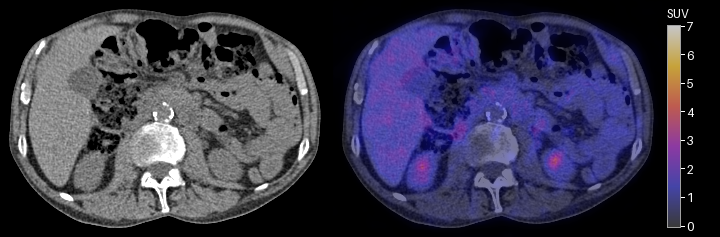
18F-FDG PET/CT, axial view; CT on the left, PET fused with CT on the right.
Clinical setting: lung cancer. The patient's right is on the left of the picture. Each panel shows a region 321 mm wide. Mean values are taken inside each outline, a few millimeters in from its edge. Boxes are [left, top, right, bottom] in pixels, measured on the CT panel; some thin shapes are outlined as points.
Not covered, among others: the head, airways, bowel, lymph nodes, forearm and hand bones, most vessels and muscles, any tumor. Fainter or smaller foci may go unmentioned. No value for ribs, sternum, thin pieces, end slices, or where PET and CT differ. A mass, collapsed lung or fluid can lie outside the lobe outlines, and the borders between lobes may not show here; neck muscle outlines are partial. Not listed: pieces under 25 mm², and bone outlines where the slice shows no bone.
Abdomen.
Structures:
- Gallbladder: [67, 64, 99, 97]; SUVmean 1.5
- Left kidney: [209, 149, 240, 178]; SUVmean 2.1
- Right kidney: [75, 153, 105, 189]; SUVmean 2.1
- Liver: [29, 26, 120, 186]; SUVmean 1.7
- Aorta: [153, 102, 172, 120]; SUVmean 1.0
- Inferior vena cava: [133, 112, 149, 125]
- Left deep back muscles: [170, 183, 231, 215]; SUVmean 0.5
- Right deep back muscles: [87, 190, 157, 218]; SUVmean 0.5
- Left psoas: [184, 132, 206, 171]; SUVmean 0.9
- Right psoas: [115, 142, 131, 180]; SUVmean 0.7
- Vertebrae (parts of two levels): [143, 122, 185, 163] and [169, 167, 185, 185] and [141, 172, 149, 185] and outline 166,176 169,176 176,185 166,187 165,202 168,211 163,211 157,190 144,184 149,178 154,179 158,184 162,183
- Right ribs: [21, 93, 28, 103] and [18, 135, 25, 154] and [60, 193, 71, 198]
- Left ribs: [298, 138, 308, 158] and [257, 184, 266, 189]